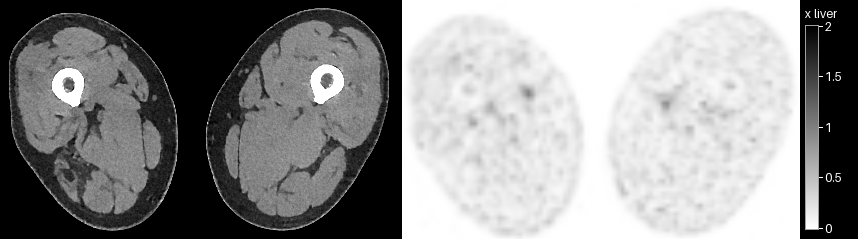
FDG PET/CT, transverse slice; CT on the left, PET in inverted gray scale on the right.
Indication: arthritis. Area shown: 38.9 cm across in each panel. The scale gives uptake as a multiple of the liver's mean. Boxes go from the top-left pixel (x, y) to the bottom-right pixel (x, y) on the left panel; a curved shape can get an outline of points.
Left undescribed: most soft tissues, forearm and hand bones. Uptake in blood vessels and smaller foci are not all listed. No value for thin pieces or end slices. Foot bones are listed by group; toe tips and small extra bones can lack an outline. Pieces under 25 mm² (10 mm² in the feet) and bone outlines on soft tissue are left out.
Thigh level.
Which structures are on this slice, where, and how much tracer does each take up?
Outlined structures:
- Left femur: (310, 62) to (345, 103); mean uptake 0.2 times the liver's
- Right femur: (51, 66) to (84, 106); mean uptake 0.2 times the liver's